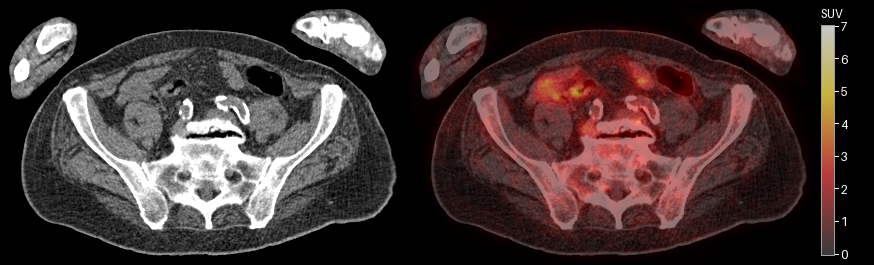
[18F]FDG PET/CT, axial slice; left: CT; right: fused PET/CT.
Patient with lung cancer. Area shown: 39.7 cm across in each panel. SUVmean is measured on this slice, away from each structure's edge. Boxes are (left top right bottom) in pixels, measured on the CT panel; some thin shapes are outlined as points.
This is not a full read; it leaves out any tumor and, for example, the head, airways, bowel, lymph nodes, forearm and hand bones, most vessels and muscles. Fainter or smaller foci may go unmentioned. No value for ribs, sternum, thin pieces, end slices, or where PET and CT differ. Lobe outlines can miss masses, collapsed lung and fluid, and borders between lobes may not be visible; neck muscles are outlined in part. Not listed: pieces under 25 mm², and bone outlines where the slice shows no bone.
Pelvis.
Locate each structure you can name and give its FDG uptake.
The left iliac artery is at (216 96 249 123), mean SUV 1.9. The right iliac artery is at (179 101 192 118). The left iliac vein is at (207 110 234 121). Right iliac vein: (172 121 182 132). Left paraspinal muscles, (216 208 242 229), mean SUV 1.0. Right paraspinal muscles, (172 208 202 230), mean SUV 0.7. Left gluteus maximus, (280 188 322 217), mean SUV 0.4. Right gluteus maximus (93 193 137 224): mean SUV 0.6. Left gluteus medius outline 346,114 351,116 357,131 357,147 349,163 339,172 326,175 294,194 284,195 290,176 315,151 332,141: mean SUV 0.6. Right gluteus medius (55 133 131 198): mean SUV 0.6. The left psoas muscle is at (250 99 285 138), mean SUV 0.8. The left iliacus muscle is at outline 316,98 320,101 320,121 315,132 289,152 273,152 272,145 281,136 309,117, mean SUV 0.8. Right iliopsoas muscle (90 104 162 158): mean SUV 0.9. Left iliac bone, outline 326,84 337,85 343,96 331,132 291,168 265,226 250,227 252,222 246,212 250,196 276,158 285,158 299,151 316,132 321,121 321,88, mean SUV 1.3. Right iliac bone outline 75,87 85,88 89,120 101,143 119,158 137,162 146,180 165,199 168,215 162,229 152,229 144,221 129,185 76,129 62,98 67,90: mean SUV 1.2. Sacrum, (143 138 269 226), mean SUV 1.6. Vertebra at (187 121 215 130).